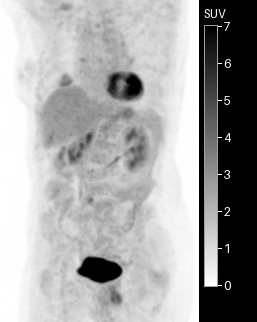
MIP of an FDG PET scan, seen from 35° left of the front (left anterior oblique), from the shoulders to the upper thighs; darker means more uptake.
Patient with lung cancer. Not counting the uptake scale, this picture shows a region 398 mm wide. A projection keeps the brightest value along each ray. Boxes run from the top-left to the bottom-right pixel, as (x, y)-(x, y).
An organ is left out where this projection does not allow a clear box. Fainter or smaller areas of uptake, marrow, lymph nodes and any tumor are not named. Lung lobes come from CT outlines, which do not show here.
[{"structure": "heart", "location": "(75, 63)-(145, 106)", "uptake": "peak above SUV 7, the top of the scale"}, {"structure": "liver", "location": "(37, 85)-(126, 147)", "uptake": "projected value about SUV 2.7"}, {"structure": "spleen", "location": "(122, 106)-(165, 142)", "uptake": "projected value about SUV 2.1"}, {"structure": "left kidney", "location": "(115, 122)-(155, 175)", "uptake": "peak SUV 4.9 in this picture"}, {"structure": "right kidney", "location": "(61, 125)-(99, 171)", "uptake": "peak SUV 5.7 in this picture"}, {"structure": "urinary bladder", "location": "(75, 255)-(124, 285)", "uptake": "peak above SUV 7, the top of the scale"}]
There is a focus of increased uptake in the chest, right of the midline (peak SUV 4.0 in this picture), at (60, 78)-(70, 87).
Further increased uptake at (110, 291)-(121, 301) (peak SUV 4.6 in this picture) lies outside the named organs, though on this projection it may overlap them.